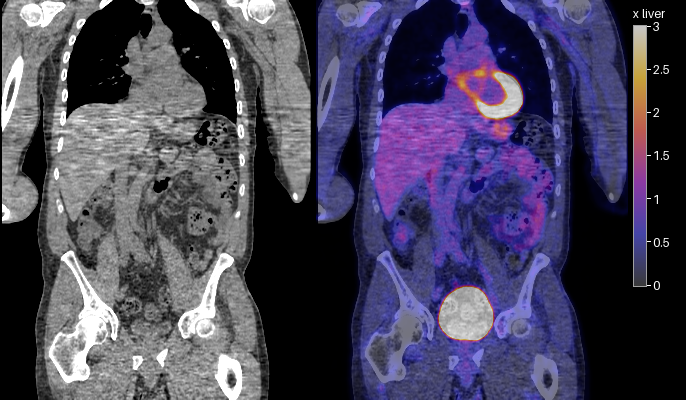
[18F]FDG PET/CT, coronal view; CT on the left, PET fused with CT on the right.
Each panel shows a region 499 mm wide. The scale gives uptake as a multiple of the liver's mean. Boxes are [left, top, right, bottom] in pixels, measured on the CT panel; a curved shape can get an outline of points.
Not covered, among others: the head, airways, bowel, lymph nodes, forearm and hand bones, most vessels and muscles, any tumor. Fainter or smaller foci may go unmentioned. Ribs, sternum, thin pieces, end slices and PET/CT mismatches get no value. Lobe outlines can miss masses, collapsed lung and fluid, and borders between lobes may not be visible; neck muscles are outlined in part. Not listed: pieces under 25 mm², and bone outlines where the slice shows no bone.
The plane lies in the middle of the trunk.
Outlined structures:
Urinary bladder: [131, 321, 170, 336]; peak over 3 x liver, where the scale ends
Liver: [58, 105, 160, 222]; mean uptake on this slice 1.0 times the whole liver's mean
Left lower lobe: [225, 116, 235, 124]
Right lower lobe: outline 80,98 107,98 117,102 112,104 80,104 66,115 67,104
Right middle lobe: [67, 70, 129, 103]; mean uptake 0.2 times the liver's
Left upper lobe: [158, 0, 235, 118]; mean uptake 0.2 times the liver's
Right upper lobe: [66, 0, 142, 81]; mean uptake 0.2 times the liver's
Pancreas: [161, 149, 177, 163]; mean uptake 0.8 times the liver's
Stomach: [168, 123, 195, 143]; mean uptake 1.3 times the liver's
Myocardium: outline 183,81 195,82 203,88 205,95 203,107 195,115 169,115 163,109 163,103 171,110 182,111 190,110 199,99 196,89 192,85 183,84; over 3 x liver, where the scale ends
Left atrium: [143, 70, 180, 100]; mean uptake 1.3 times the liver's
Right atrium: [130, 84, 156, 109]; mean uptake 0.9 times the liver's
Left ventricle: [164, 84, 198, 110]; mean uptake 2.0 times the liver's
Aorta: [127, 171, 146, 228] and [147, 29, 171, 47]; mean uptake 0.8 times the liver's
Left iliac artery: [140, 234, 151, 260] and [169, 281, 177, 299]
Right iliac artery: [119, 251, 129, 266] and [120, 287, 126, 291]
Left iliac vein: [131, 237, 142, 260] and [172, 299, 181, 311]; mean uptake 0.8 times the liver's
Right common iliac vein: [120, 240, 129, 252]; mean uptake 0.6 times the liver's
Right iliac vein: [116, 292, 123, 301]
Inferior vena cava: [114, 155, 130, 238] and [124, 101, 141, 115]; mean uptake 0.7 times the liver's
Pulmonary artery: [143, 45, 173, 65]; mean uptake 0.8 times the liver's
Left gluteus medius: [226, 268, 250, 321]; mean uptake 0.3 times the liver's
Right gluteus medius: [47, 264, 70, 335]; mean uptake 0.3 times the liver's
Left gluteus minimus: [218, 274, 227, 308] and [230, 315, 234, 324]; mean uptake 0.4 times the liver's
Right gluteus minimus: [62, 270, 81, 330]; mean uptake 0.4 times the liver's
Left iliopsoas: [163, 243, 215, 308] and [214, 352, 218, 359]; mean uptake 0.4 times the liver's
Right iliopsoas: [77, 237, 118, 304]; mean uptake 0.3 times the liver's
Left ilium and acetabulum: outline 221,253 231,256 232,260 231,264 225,267 218,275 217,283 215,284 215,295 213,296 213,315 200,318 196,322 198,324 195,332 183,337 178,333 178,321 185,312 193,311 199,307; mean uptake 0.6 times the liver's
Left pubic bone: [155, 349, 167, 365]
Right ilium and acetabulum: outline 68,251 73,253 79,270 100,301 114,312 117,319 117,330 114,339 110,335 112,330 107,324 105,326 98,320 82,320 79,317 84,307 82,290 71,268 64,260 61,260 62,255; mean uptake 0.4 times the liver's
Right pubic bone: [133, 355, 142, 368]
Left femur: [215, 355, 241, 399] and [196, 319, 214, 337]; mean uptake 0.2 times the liver's
Right femur: [49, 316, 107, 383]; mean uptake 0.2 times the liver's
Left humerus: [247, 0, 274, 22] and [294, 193, 296, 198]; mean uptake 0.2 times the liver's
Right humerus: [1, 56, 22, 128] and [20, 1, 42, 27]; mean uptake 0.2 times the liver's
Left scapula: [227, 0, 248, 18]; mean uptake 0.5 times the liver's
Right scapula: [40, 0, 64, 27]; mean uptake 0.6 times the liver's
Vertebra: [141, 0, 153, 3]
Right ribs: [99, 0, 111, 8] and [77, 19, 84, 28] and [69, 37, 75, 44] and [63, 53, 68, 62] and [62, 70, 65, 80] and [63, 89, 67, 102] and [61, 111, 64, 125] and [58, 139, 62, 151] and [54, 168, 57, 179] and [56, 201, 62, 211]
Left ribs: [185, 0, 198, 12] and [212, 22, 218, 30] and [223, 40, 229, 49] and [230, 59, 235, 69] and [235, 81, 238, 91] and [236, 103, 241, 115] and [238, 126, 243, 138] and [240, 155, 243, 165] and [240, 185, 243, 195] and [236, 212, 238, 216]
Increased uptake in or close to the urinary bladder lies at [122, 286, 176, 339]; peak over 3 x liver, where the scale ends. The bladder's uptake reaches beyond its CT outline.